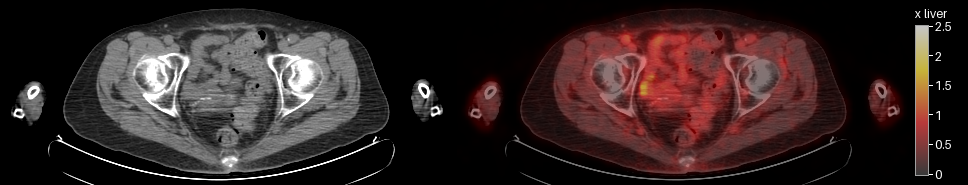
[18F]FDG PET/CT, axial view; CT on the left, PET fused with CT on the right.
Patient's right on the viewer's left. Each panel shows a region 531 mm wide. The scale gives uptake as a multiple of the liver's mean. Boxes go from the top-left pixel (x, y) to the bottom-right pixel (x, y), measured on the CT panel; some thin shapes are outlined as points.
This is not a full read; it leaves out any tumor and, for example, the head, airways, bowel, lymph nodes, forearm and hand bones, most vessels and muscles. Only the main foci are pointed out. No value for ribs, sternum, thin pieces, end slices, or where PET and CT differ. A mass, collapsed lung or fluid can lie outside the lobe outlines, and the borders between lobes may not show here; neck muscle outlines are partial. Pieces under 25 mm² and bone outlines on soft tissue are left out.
Pelvis.
[{"structure": "left external iliac or femoral artery", "location": "(287, 33) to (298, 43)"}, {"structure": "right external iliac or femoral artery", "location": "(164, 36) to (172, 44)"}, {"structure": "left external iliac or femoral vein", "location": "(278, 40) to (287, 50)"}, {"structure": "right external iliac or femoral vein", "location": "(171, 43) to (179, 51)"}, {"structure": "left gluteus maximus", "location": "outline (349, 103) (354, 103) (355, 111) (346, 122) (268, 155) (259, 158) (248, 156) (266, 138) (311, 116)", "uptake": "mean uptake 0.3 times the liver's"}, {"structure": "right gluteus maximus", "location": "outline (108, 107) (127, 110) (150, 119) (196, 143) (212, 160) (205, 162) (127, 131) (109, 116)", "uptake": "mean uptake 0.3 times the liver's"}, {"structure": "left gluteus medius", "location": "(330, 59) to (354, 107)", "uptake": "mean uptake 0.3 times the liver's"}, {"structure": "right gluteus medius", "location": "(98, 56) to (121, 105)", "uptake": "mean uptake 0.4 times the liver's"}, {"structure": "left gluteus minimus", "location": "(319, 55) to (338, 101)"}, {"structure": "right gluteus minimus", "location": "outline (121, 65) (124, 81) (141, 98) (141, 101) (128, 99) (118, 90) (116, 77)"}, {"structure": "left iliopsoas", "location": "(287, 37) to (322, 55)", "uptake": "mean uptake 0.4 times the liver's"}, {"structure": "right iliopsoas", "location": "(133, 35) to (166, 53)", "uptake": "mean uptake 0.5 times the liver's"}, {"structure": "left hip bone around the acetabulum", "location": "(269, 54) to (312, 116)", "uptake": "mean uptake 0.4 times the liver's"}, {"structure": "right hip bone around the acetabulum", "location": "(144, 53) to (187, 115)", "uptake": "mean uptake 0.3 times the liver's"}, {"structure": "coccyx or lowest sacrum", "location": "(222, 156) to (236, 166)"}, {"structure": "left femur", "location": "(288, 59) to (321, 94)", "uptake": "mean uptake 0.1 times the liver's"}, {"structure": "right femur", "location": "(133, 56) to (167, 93)", "uptake": "mean uptake 0.2 times the liver's"}]